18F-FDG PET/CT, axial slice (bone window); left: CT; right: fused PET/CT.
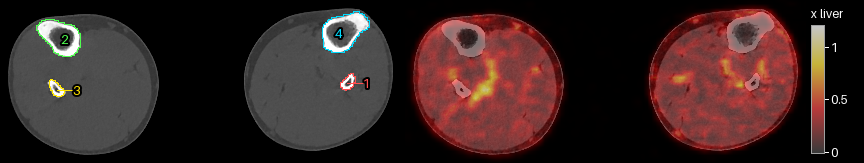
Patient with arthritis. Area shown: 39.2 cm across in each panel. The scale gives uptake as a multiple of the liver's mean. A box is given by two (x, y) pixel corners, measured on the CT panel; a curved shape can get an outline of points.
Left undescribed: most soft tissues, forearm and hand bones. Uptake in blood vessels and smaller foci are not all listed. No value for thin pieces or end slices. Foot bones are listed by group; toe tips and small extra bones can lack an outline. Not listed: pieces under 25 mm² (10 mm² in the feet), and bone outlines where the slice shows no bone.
Lower legs.
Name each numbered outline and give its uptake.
1: left fibula
2: right tibia, about 0.1 x liver
3: right fibula
4: left tibia, about 0.1 x liver